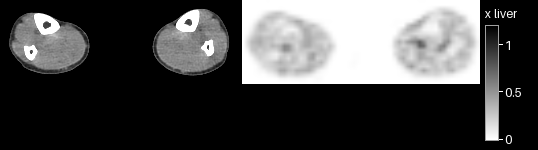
18F-FDG PET/CT, axial view; CT on the left, PET in inverted gray scale on the right.
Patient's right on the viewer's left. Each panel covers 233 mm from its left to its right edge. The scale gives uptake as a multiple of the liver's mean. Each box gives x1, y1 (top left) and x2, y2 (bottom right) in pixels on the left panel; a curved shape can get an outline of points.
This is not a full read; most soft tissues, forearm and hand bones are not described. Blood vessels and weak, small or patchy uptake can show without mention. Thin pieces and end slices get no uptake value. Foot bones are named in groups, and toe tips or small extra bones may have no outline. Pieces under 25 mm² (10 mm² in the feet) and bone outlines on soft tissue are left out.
The slice passes through the lower legs.
The left fibula is at x1=202 y1=40 x2=213 y2=55. Right fibula at x1=24 y1=45 x2=36 y2=59. Left tibia, x1=176 y1=10 x2=199 y2=32, about 0.1 x liver. Right tibia x1=34 y1=13 x2=59 y2=34: about 0.2 x liver.